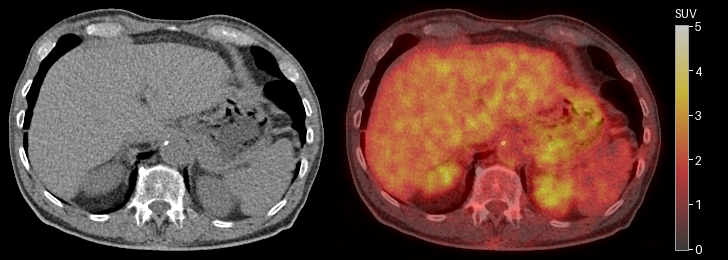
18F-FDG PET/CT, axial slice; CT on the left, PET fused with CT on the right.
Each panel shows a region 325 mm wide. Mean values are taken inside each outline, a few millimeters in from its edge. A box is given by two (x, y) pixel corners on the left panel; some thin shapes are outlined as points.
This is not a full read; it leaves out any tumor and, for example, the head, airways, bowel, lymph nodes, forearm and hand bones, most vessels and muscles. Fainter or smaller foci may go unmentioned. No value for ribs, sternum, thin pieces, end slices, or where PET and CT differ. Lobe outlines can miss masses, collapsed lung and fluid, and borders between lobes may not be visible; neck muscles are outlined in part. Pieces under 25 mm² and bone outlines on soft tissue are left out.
Level of the lung bases and upper abdomen.
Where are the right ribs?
At (23, 81)-(31, 95) and (17, 110)-(23, 126) and (20, 147)-(28, 169) and (44, 191)-(60, 204) and (89, 214)-(107, 220).
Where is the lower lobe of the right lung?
Outline (67, 34) (73, 34) (76, 43) (67, 47) (46, 68) (34, 97) (30, 120) (24, 127) (24, 116) (29, 107) (27, 93) (44, 59) (57, 46) (58, 40) and (128, 170)-(136, 196) and (24, 134)-(25, 147).
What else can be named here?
Left kidney: (197, 177)-(231, 212); mean SUV 3.1
Aorta: (160, 136)-(190, 164); mean SUV 1.8
Lower lobe of the left lung: (266, 77)-(305, 141); mean SUV 0.2
Right kidney: (81, 164)-(123, 193); mean SUV 2.9
Spleen: (223, 137)-(294, 215); mean SUV 1.8
Stomach with its contents: (183, 87)-(270, 172); mean SUV 2.5
Right adrenal: (115, 142)-(130, 158)
Right paraspinal muscles: (98, 218)-(153, 241); mean SUV 0.8
Upper lobe of the left lung: (252, 47)-(282, 76)
Vertebra: (134, 165)-(183, 227); mean SUV 1.5
Left ribs: (303, 99)-(311, 115) and (306, 128)-(313, 141) and (300, 159)-(307, 175) and (269, 199)-(285, 213) and (214, 221)-(231, 226)
Left paraspinal muscles: (164, 219)-(217, 243); mean SUV 0.8
Liver: (27, 42)-(228, 200); mean SUV 2.4
IVC: (126, 131)-(147, 143)